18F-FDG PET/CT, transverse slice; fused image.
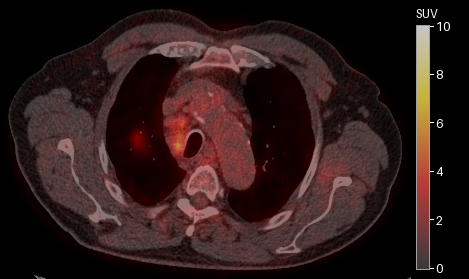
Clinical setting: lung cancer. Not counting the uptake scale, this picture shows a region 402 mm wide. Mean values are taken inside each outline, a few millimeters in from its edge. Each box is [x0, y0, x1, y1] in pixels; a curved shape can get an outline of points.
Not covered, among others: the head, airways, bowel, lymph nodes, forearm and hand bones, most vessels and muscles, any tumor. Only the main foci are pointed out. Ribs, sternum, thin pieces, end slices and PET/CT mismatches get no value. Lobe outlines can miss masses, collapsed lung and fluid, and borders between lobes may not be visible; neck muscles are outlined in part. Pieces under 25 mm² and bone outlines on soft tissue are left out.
Chest.
Outlined structures:
Left lower lobe: [229, 198, 260, 220]
Left upper lobe: [229, 68, 312, 218]; SUVmean 0.5
Right upper lobe: [107, 54, 185, 203]; SUVmean 0.6
Aorta: [192, 93, 254, 187]; SUVmean 1.8
Left deep back muscles: [196, 218, 234, 244]; SUVmean 1.0
Right deep back muscles: [153, 211, 188, 237]; SUVmean 1.0
Left scapula: outline 339,176 350,178 350,183 339,186 334,191 325,215 307,226 296,238 295,245 298,250 278,251 279,248 289,245 304,227 325,211 333,182
Right scapula: outline 66,138 70,140 73,147 72,166 79,184 95,199 105,213 116,216 119,223 111,218 94,221 89,217 95,212 96,205 75,180 71,169 71,157 58,147 59,142; SUVmean 1.1
Sternum: [191, 47, 238, 71]
Vertebra: [187, 167, 219, 201] and [178, 201, 219, 221] and [187, 225, 192, 235]; SUVmean 1.8
Right ribs: [149, 43, 177, 56] and [99, 145, 107, 170] and [106, 180, 126, 203] and [151, 207, 165, 215]
Left ribs: [296, 150, 318, 196] and [264, 211, 290, 227]
A focus of increased uptake lies in the chest, right of the midline, at [173, 119, 185, 154]; peak SUV 5.8 in this picture.